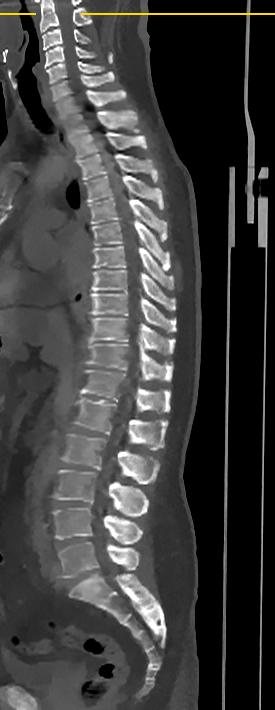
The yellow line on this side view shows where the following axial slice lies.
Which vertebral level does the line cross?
The slice is at C2.
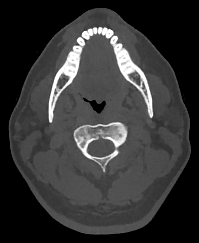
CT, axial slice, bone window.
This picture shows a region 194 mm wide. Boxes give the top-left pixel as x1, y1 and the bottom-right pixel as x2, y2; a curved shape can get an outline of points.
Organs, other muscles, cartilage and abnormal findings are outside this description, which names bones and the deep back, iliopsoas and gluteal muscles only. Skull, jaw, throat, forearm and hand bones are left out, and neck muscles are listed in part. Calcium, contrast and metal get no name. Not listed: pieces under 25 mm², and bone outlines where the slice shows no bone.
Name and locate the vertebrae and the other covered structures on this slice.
| Structure | Location |
|---|---|
| C2 | x1=73 y1=122 x2=127 y2=172 |